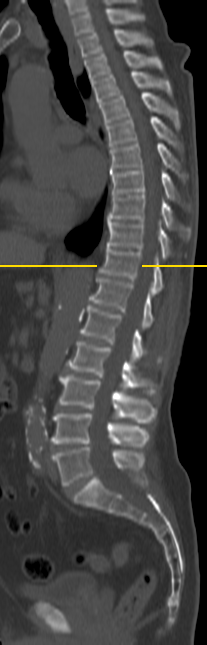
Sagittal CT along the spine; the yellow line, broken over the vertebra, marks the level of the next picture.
Level: T11.
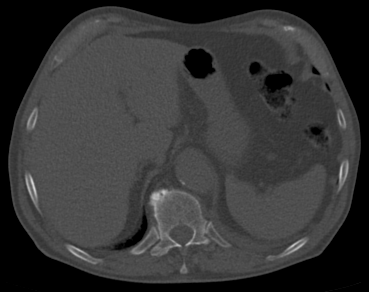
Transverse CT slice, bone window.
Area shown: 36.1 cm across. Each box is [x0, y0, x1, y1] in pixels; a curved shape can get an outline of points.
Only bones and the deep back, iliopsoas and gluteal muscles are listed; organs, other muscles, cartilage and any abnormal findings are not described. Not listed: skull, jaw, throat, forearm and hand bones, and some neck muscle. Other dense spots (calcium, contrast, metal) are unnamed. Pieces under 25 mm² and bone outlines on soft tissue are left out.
| Structure | Location |
|---|---|
| part of T10 | [180, 263, 186, 273] |
| T11 vertebra | [150, 189, 208, 256] |
| left 8th rib | [338, 111, 345, 128] |
| left 9th rib | [337, 160, 348, 193] |
| left 10th rib | [271, 238, 306, 260] |
| left 11th rib | [206, 223, 228, 246] |
| right 7th rib | [52, 55, 62, 65] |
| right 8th rib | [27, 107, 37, 131] |
| right 9th rib | [26, 174, 42, 214] |
| right 10th rib | [67, 244, 102, 263] |
| right 11th rib | [130, 227, 157, 254] |
| left deep back muscles | [190, 251, 251, 271] |
| right deep back muscles | [118, 255, 177, 273] |